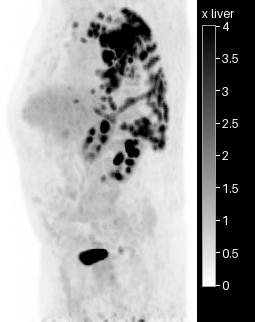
MIP of an FDG PET scan, left anterior oblique view, rotated 60°, shoulders to thighs, in inverted gray scale.
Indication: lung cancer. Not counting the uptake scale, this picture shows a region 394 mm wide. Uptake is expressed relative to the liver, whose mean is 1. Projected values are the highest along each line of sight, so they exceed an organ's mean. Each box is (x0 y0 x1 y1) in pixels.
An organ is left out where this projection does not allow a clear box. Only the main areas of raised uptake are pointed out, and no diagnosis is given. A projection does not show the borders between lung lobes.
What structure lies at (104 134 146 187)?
Left kidney, peak above 4 times the liver's mean, the top of the scale.
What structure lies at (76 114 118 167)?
Right kidney, peak above 4 times the liver's mean, the top of the scale.
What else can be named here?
Urinary bladder: (75 246 111 272); peak above 4 times the liver's mean, the top of the scale
Liver: (22 82 122 152); projected value about 1.2 x the liver's mean
An area of increased uptake lies in the chest, covering (97 6 166 115); peak above 4 times the liver's mean, the top of the scale. There is a focus of increased uptake in the chest, right of the midline (peak above 4 times the liver's mean, the top of the scale), at (85 19 96 37). A focus of increased uptake lies in the chest, right of the midline, at (71 21 79 27); peak uptake 2.7 times the liver's mean. Focal uptake in the chest, left of the midline, at (80 37 87 44): peak uptake 2.7 times the liver's mean.
There is also increased uptake at (129 116 166 150), (119 124 135 132) and (121 121 126 126) on this projection (brightest of these: peak above 4 times the liver's mean, the top of the scale).